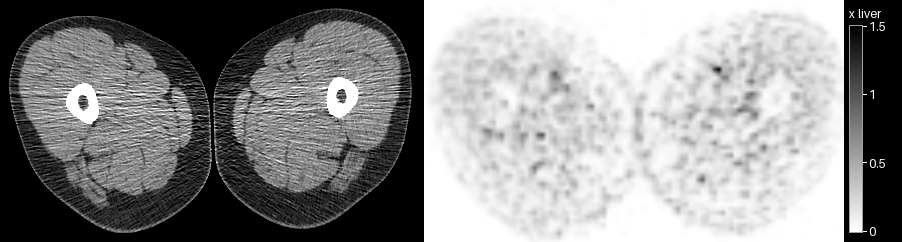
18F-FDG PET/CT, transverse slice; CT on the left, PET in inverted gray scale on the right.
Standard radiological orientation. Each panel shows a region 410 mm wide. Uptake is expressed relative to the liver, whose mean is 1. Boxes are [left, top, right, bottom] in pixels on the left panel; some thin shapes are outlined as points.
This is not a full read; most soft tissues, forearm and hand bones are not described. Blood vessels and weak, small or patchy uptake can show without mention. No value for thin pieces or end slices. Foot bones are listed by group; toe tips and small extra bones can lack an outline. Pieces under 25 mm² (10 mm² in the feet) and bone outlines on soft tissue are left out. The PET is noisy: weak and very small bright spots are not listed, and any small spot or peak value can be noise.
Thigh level.
Left femur [326, 77, 358, 117]: mean uptake 0.2 times the liver's. Right femur [66, 83, 98, 123]: mean uptake 0.1 times the liver's.